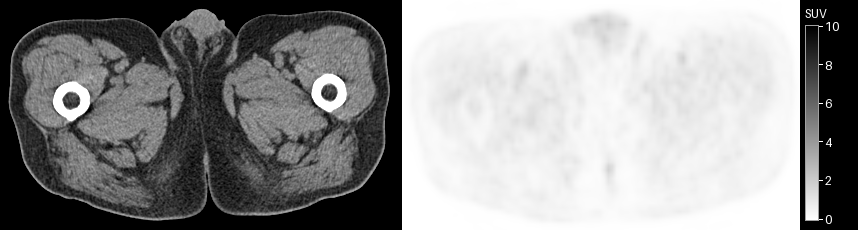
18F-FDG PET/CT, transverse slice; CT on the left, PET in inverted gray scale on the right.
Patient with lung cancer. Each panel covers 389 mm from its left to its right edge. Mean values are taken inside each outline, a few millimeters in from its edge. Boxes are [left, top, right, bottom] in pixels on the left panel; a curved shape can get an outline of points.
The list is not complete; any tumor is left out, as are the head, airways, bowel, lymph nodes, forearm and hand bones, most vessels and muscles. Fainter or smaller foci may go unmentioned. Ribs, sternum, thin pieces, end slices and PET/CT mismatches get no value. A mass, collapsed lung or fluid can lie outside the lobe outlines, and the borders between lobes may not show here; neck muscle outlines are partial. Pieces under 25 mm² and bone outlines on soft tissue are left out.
Upper thighs.
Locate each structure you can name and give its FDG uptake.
[{"structure": "left gluteus maximus", "location": "[291, 130, 351, 186]", "uptake": "SUVmean 0.6"}, {"structure": "right gluteus maximus", "location": "[53, 136, 137, 200]", "uptake": "SUVmean 0.5"}, {"structure": "left femur", "location": "[312, 73, 346, 111]", "uptake": "SUVmean 0.8"}, {"structure": "right femur", "location": "[53, 81, 89, 120]", "uptake": "SUVmean 0.8"}]